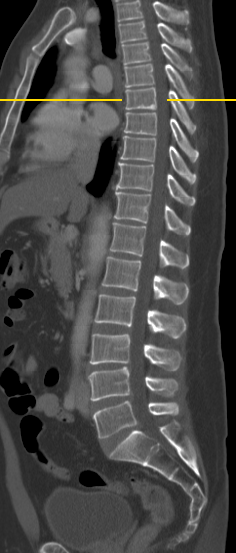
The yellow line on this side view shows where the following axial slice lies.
Level: T7.
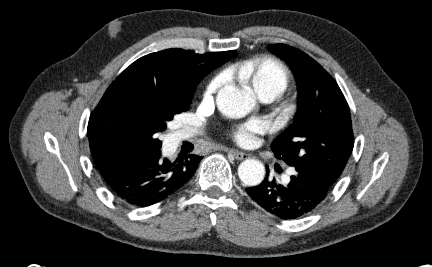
Transverse CT slice, soft-tissue window.
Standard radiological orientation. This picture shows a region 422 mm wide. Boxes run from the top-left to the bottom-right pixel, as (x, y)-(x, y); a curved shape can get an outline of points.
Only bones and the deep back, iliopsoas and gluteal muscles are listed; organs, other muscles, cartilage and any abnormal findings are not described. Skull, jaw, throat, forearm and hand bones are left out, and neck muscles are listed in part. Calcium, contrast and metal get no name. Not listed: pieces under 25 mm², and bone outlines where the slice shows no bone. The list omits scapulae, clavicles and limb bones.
Part of T6 at (211, 213)-(216, 223). The T7 vertebra is at (198, 155)-(231, 191) and (188, 195)-(236, 208) and (178, 198)-(185, 208). The left 4th rib is at (335, 73)-(354, 111). Left 5th rib: (354, 135)-(364, 160). The left 6th rib is at (334, 178)-(348, 200). The left 7th rib is at (277, 216)-(319, 231). Right 3rd rib at (120, 44)-(157, 71). Right 4th rib at (80, 109)-(88, 137). Right 5th rib: (80, 156)-(91, 175). The right 6th rib is at (97, 187)-(113, 206). Right 7th rib: (129, 204)-(159, 218). Sternum at (209, 38)-(239, 50). Left deep back muscles: (218, 210)-(265, 238). Right deep back muscles: (161, 206)-(208, 232).